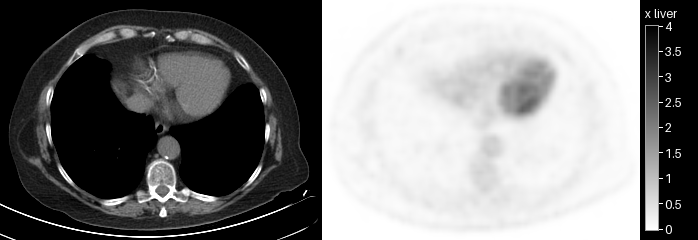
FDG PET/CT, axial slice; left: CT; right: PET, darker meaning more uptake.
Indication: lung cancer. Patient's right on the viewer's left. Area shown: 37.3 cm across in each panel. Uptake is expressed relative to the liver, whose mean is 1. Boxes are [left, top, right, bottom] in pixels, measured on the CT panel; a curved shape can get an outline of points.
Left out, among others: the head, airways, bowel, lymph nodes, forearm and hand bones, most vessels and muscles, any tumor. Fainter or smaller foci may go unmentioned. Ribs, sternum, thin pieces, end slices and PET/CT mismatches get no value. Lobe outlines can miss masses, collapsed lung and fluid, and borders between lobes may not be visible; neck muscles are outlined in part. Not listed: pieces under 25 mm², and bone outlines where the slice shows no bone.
Thoracic level.
| Structure | Location | Uptake |
|---|---|---|
| left lower lobe | [170, 85, 264, 195] | mean uptake 0.2 times the liver's |
| right lower lobe | [51, 74, 155, 198] | mean uptake 0.2 times the liver's |
| right middle lobe | [56, 55, 108, 90] | mean uptake 0.2 times the liver's |
| myocardium | outline 213,60 221,61 229,68 229,89 220,106 211,115 199,120 188,119 172,100 174,88 193,71 | peak uptake 2.5 times the liver's mean |
| right atrium | [133, 76, 163, 107] | mean uptake 0.8 times the liver's |
| left ventricle | [179, 67, 224, 110] | mean uptake 1.9 times the liver's |
| right ventricle | [151, 53, 212, 88] | mean uptake 0.8 times the liver's |
| aorta | [157, 136, 179, 158] | mean uptake 0.7 times the liver's |
| inferior vena cava | [127, 95, 146, 113] | - |
| left deep back muscles | [167, 201, 208, 214] | mean uptake 0.3 times the liver's |
| right deep back muscles | [119, 202, 158, 214] | mean uptake 0.3 times the liver's |
| vertebrae (parts of two levels) | [137, 161, 187, 202] and [160, 208, 165, 216] | mean uptake 0.6 times the liver's |
| right ribs | [68, 51, 80, 64] and [46, 88, 52, 105] and [46, 125, 51, 145] and [59, 166, 73, 186] and [104, 197, 128, 204] | - |
| left ribs | [237, 56, 248, 70] and [260, 90, 265, 104] and [265, 125, 269, 142] and [246, 167, 260, 186] and [181, 189, 214, 200] | - |